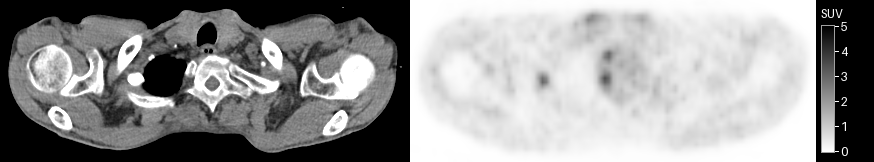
[18F]FDG PET/CT, axial slice; left: CT; right: PET, darker meaning more uptake.
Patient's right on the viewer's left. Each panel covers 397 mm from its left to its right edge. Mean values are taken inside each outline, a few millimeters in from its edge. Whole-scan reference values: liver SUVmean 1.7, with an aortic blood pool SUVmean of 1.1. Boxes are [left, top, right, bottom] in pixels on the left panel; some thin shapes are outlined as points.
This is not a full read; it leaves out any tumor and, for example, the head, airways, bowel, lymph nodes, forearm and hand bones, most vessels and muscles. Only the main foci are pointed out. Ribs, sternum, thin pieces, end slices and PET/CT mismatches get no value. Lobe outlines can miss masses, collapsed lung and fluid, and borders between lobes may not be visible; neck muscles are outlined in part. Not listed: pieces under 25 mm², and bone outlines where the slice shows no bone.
Level of the thoracic inlet.
On this slice:
- Upper lobe of the right lung: [144, 55, 185, 94]; mean SUV 0.3, well below the liver
- Left lobe of the thyroid: [217, 27, 235, 47]
- Right lobe of the thyroid: [183, 25, 199, 44]
- Left paraspinal muscles: [218, 98, 246, 124]; mean SUV 0.6
- Right paraspinal muscles: [175, 98, 205, 124]; mean SUV 0.5
- Left clavicle: [261, 37, 280, 60]
- Right clavicle: [118, 34, 142, 70]; mean SUV 0.5
- Left humerus: [339, 55, 373, 92]; mean SUV 0.2
- Right humerus: [27, 45, 72, 92]; mean SUV 0.2
- Left scapula: [301, 67, 359, 100] and [322, 110, 347, 135]; mean SUV 0.6
- Right scapula: [57, 54, 103, 96] and [49, 106, 72, 129]; mean SUV 0.6
- Vertebrae (parts of two levels): [204, 56, 227, 64] and [185, 64, 250, 110]; mean SUV 1.4
- Right ribs: [187, 62, 195, 73] and [127, 74, 142, 85] and [129, 94, 173, 107]
- Left rib: [230, 65, 281, 93]
There is a focus of increased uptake in the lower neck or upper chest, near the midline (SUV up to 2.9 here), at [195, 52, 200, 58].